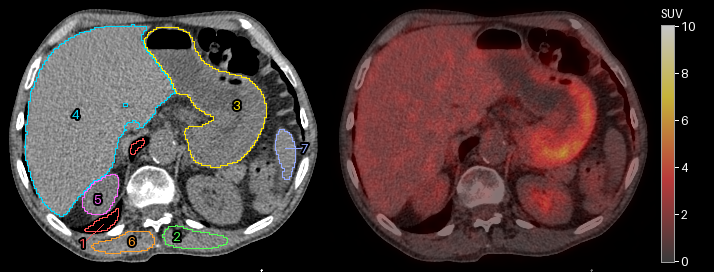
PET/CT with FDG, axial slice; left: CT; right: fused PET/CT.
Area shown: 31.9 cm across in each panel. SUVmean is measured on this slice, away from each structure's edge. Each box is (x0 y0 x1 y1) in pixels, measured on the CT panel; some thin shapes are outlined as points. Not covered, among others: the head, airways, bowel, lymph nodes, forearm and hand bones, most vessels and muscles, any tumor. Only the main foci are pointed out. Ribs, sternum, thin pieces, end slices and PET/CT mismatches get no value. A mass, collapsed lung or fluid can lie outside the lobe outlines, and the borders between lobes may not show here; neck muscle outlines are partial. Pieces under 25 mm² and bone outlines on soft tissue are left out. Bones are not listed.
Lower chest and upper abdomen.
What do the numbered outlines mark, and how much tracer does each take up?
1: lower lobe of the right lung
2: left paraspinal muscles, mean SUV 0.5
3: stomach with its contents, mean SUV 2.1; in or next to it: SUV up to 5.8 here
4: liver, mean SUV 1.9
5: right kidney, mean SUV 1.9, similar to the liver
6: right paraspinal muscles, mean SUV 0.6
7: spleen
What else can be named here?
Left adrenal: (185 158 192 167)
Left kidney: (187 175 243 224); mean SUV 1.9, similar to the liver
Lower lobe of the left lung: (282 74 294 94) and (295 101 298 113)
Pancreas: (181 109 194 120) and (228 171 237 177)
Aorta: (148 137 175 162); mean SUV 1.1, below the liver
IVC: (125 121 138 130)